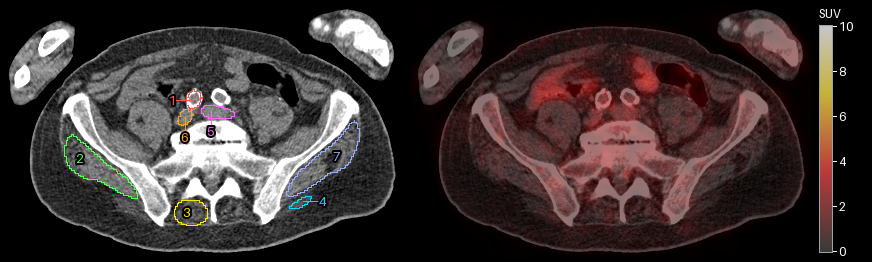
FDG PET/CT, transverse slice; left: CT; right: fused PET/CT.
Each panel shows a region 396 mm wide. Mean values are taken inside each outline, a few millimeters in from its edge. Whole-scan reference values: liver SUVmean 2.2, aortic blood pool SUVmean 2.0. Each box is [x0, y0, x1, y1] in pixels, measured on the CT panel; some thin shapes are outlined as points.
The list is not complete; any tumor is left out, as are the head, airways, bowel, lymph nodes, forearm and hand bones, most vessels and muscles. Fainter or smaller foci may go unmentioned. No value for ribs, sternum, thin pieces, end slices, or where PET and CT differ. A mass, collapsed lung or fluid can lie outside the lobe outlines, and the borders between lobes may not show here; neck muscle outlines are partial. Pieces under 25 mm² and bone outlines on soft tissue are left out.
Pelvis.
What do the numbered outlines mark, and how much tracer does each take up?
1: right common iliac artery
2: right gluteus medius, mean SUV 0.7
3: right paraspinal muscles, mean SUV 0.8
4: left gluteus maximus
5: left iliac vein, mean SUV 1.9, similar to the liver
6: right iliac vein
7: left gluteus medius, mean SUV 0.5
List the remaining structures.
Left common iliac artery: [212, 89, 231, 105]; mean SUV 1.6, below the liver
Left paraspinal muscles: [220, 200, 250, 224]; mean SUV 0.7
Right gluteus maximus: [111, 197, 140, 218]; mean SUV 0.4
Left psoas muscle: [251, 97, 290, 138]; mean SUV 0.9
Left iliacus muscle: outline 326,102 328,118 322,135 290,155 280,153 278,146 298,129 316,122; mean SUV 0.9
Right psoas muscle: [129, 102, 170, 144]; mean SUV 0.9
Right iliacus muscle: outline 95,112 109,128 137,140 145,156 142,159 129,158 107,144 98,133; mean SUV 0.9
Left iliac bone: outline 335,89 347,92 357,103 356,115 339,135 294,169 280,194 279,208 273,218 261,224 260,216 254,212 254,203 261,189 281,159 299,156 323,135 328,124 331,94; mean SUV 1.2
Right iliac bone: outline 77,92 88,97 91,118 100,139 123,159 142,163 163,189 170,203 170,212 162,225 144,210 143,199 131,179 86,141 71,116 63,113 64,103; mean SUV 1.3
Sacrum: [149, 143, 274, 187] and outline 194,179 199,180 209,196 214,196 224,182 231,179 239,188 240,196 221,196 214,203 214,215 211,215 210,199 202,195 184,198 189,183; mean SUV 1.5
Vertebra: [175, 122, 242, 141]; mean SUV 1.8